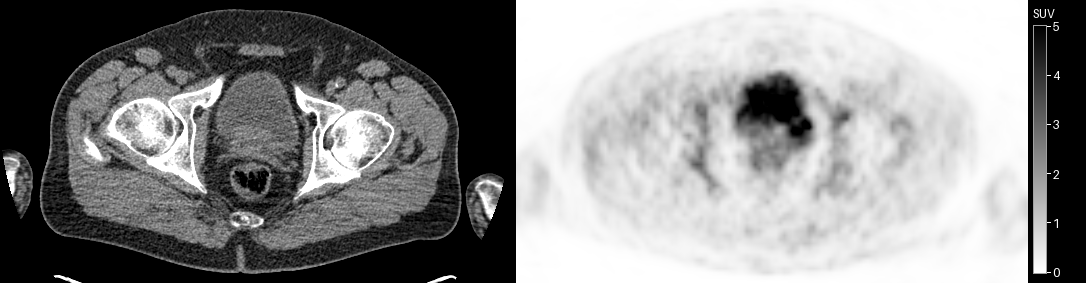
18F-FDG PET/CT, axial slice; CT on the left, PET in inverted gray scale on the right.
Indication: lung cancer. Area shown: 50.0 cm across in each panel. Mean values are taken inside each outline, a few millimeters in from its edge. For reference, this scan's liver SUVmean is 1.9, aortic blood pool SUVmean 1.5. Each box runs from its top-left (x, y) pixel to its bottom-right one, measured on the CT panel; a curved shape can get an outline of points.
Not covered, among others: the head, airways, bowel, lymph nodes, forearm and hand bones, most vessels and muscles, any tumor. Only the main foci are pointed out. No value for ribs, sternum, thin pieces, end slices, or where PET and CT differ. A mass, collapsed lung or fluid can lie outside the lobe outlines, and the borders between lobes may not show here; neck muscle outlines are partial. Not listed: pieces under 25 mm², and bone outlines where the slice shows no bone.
Pelvic level.
Anatomy and uptake:
Urinary bladder: (217, 72) to (296, 149); peak above SUV 5, the top of the scale
Left femoral artery: (335, 76) to (345, 87)
Right femoral artery: (166, 65) to (176, 77)
Left femoral vein: (324, 81) to (336, 95)
Right femoral vein: (175, 70) to (188, 83)
Left gluteus maximus: (263, 167) to (436, 248); SUVmean 0.7
Right gluteus maximus: (74, 165) to (223, 246); SUVmean 0.6
Left gluteus medius: (405, 113) to (437, 169); SUVmean 0.6
Right gluteus medius: (69, 99) to (90, 155); SUVmean 0.9
Left gluteus minimus: (397, 102) to (411, 154); SUVmean 0.7
Left iliopsoas: (338, 81) to (373, 106); SUVmean 1.1
Right iliopsoas: (137, 72) to (168, 92); SUVmean 1.0
Left hip bone around the acetabulum: outline (294, 87) (312, 98) (344, 108) (342, 117) (329, 124) (323, 132) (322, 144) (341, 161) (359, 170) (357, 177) (342, 183) (329, 181) (297, 197) (311, 171) (315, 122) (298, 106); SUVmean 1.7
Right acetabulum, superior pubic ramus and ischium: outline (218, 78) (223, 79) (219, 97) (210, 106) (201, 107) (194, 116) (193, 163) (197, 180) (202, 185) (202, 189) (198, 189) (160, 171) (147, 163) (147, 158) (170, 147) (183, 132) (183, 122) (169, 111) (169, 99) (197, 92); SUVmean 1.9
Coccyx or lowest sacrum: (232, 212) to (262, 226)
Left femur: (331, 110) to (394, 171); SUVmean 0.7
Right femur: (104, 98) to (175, 157) and (84, 135) to (104, 161); SUVmean 1.0